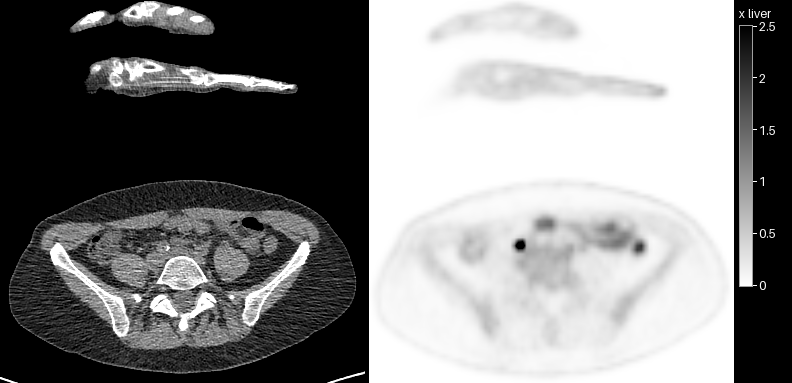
18F-FDG PET/CT, transverse slice; left: CT; right: PET, darker meaning more uptake.
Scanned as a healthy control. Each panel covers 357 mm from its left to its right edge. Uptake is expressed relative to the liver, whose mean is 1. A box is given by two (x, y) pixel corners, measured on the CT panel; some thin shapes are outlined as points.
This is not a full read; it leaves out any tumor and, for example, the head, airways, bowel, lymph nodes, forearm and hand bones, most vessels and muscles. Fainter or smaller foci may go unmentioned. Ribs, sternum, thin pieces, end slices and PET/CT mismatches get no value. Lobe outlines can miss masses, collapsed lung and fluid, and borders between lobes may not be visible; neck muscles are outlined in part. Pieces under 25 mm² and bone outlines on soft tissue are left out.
Level of the iliac crests.
On this slice:
Left iliac artery: (196, 244)-(209, 254)
Right iliac artery: (156, 240)-(169, 253)
Left iliac vein: (165, 248)-(206, 265)
Right common iliac vein: (145, 252)-(163, 270); about 0.8 x liver
Left paraspinal muscles: (191, 311)-(241, 345); about 0.2 x liver
Right paraspinal muscles: (131, 311)-(178, 348); about 0.2 x liver
Left gluteus medius: outline (293, 274) (298, 274) (298, 276) (292, 288) (272, 307) (265, 308) (265, 303) (274, 289)
Right gluteus medius: outline (59, 271) (73, 275) (90, 289) (104, 304) (107, 319) (102, 319) (73, 293) (60, 279); about 0.2 x liver
Left psoas muscle: (213, 246)-(246, 277); about 0.2 x liver
Right psoas muscle: (111, 254)-(147, 283); about 0.2 x liver
Right iliacus muscle: (76, 263)-(115, 291)
Left iliac bone: outline (302, 241) (309, 244) (306, 259) (267, 295) (255, 322) (248, 325) (242, 319) (245, 298) (280, 274); about 0.5 x liver
Right iliac bone: outline (56, 243) (61, 244) (79, 271) (108, 294) (121, 298) (129, 321) (124, 336) (113, 330) (113, 321) (104, 301) (78, 277) (53, 262) (50, 251); about 0.5 x liver
Sacrum: (133, 294)-(139, 302)
Vertebra: (157, 257)-(206, 290) and outline (199, 298) (206, 298) (212, 303) (212, 307) (204, 308) (195, 316) (188, 317) (186, 327) (182, 330) (179, 327) (180, 315) (190, 314) (196, 308) and (154, 300)-(176, 316); about 0.6 x liver
There is also increased uptake at (146, 241)-(155, 248) (peak above the display maximum of 2.5 x liver), outside the named organs.